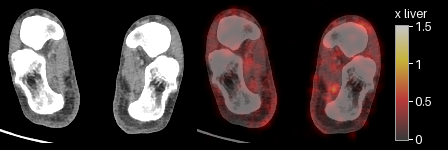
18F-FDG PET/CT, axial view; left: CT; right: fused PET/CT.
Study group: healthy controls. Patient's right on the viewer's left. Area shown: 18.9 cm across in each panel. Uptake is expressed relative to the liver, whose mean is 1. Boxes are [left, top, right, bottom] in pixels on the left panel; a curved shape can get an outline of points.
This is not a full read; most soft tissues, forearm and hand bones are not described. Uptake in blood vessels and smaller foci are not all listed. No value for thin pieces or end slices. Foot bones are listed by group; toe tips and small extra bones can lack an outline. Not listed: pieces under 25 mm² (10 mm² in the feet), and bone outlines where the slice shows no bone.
The slice passes through the ankles or feet.
Anatomy and uptake:
Left tarsal bones: [127, 22, 177, 121]; mean uptake 0.1 times the liver's
Right tarsal bones: [13, 16, 63, 113]; mean uptake 0.1 times the liver's